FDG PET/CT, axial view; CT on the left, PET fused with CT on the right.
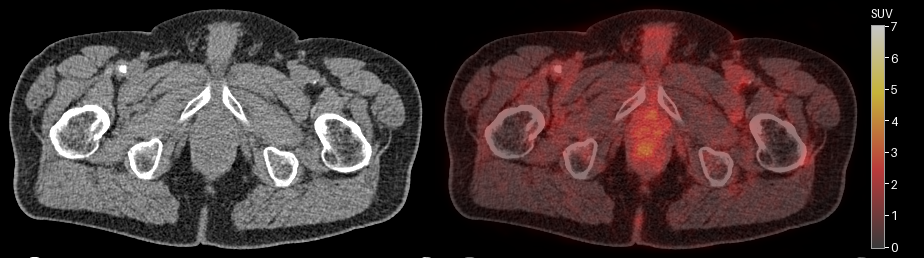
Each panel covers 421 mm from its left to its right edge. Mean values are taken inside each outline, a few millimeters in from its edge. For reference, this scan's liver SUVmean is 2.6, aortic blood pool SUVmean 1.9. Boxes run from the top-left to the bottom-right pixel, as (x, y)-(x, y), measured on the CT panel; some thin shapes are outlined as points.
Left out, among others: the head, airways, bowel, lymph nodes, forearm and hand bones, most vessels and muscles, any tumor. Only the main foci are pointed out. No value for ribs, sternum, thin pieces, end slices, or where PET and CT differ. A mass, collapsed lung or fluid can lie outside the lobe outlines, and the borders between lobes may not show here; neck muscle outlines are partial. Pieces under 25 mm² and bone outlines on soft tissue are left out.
Pelvis.
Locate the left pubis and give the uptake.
Outline (223, 85) (227, 85) (230, 93) (239, 103) (247, 124) (241, 124) (223, 102) (221, 97); mean SUV 1.3.
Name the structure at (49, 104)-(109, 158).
Right femur, mean SUV 0.7.
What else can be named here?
Right ischium: (128, 138)-(162, 179); mean SUV 1.0
Right gluteus maximus: (44, 162)-(176, 221); mean SUV 0.6
Left iliopsoas muscle: (320, 89)-(342, 110); mean SUV 1.0
Right iliopsoas muscle: (88, 77)-(111, 104); mean SUV 1.3
Left ischium: (263, 146)-(297, 187); mean SUV 1.0
Left gluteus maximus: (235, 174)-(374, 228); mean SUV 0.7
Left femur: (314, 113)-(370, 171); mean SUV 0.6
Right pubis: outline (206, 86) (210, 86) (208, 101) (180, 122) (181, 114) (188, 103) (204, 91); mean SUV 1.4